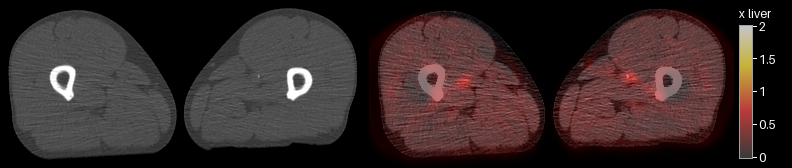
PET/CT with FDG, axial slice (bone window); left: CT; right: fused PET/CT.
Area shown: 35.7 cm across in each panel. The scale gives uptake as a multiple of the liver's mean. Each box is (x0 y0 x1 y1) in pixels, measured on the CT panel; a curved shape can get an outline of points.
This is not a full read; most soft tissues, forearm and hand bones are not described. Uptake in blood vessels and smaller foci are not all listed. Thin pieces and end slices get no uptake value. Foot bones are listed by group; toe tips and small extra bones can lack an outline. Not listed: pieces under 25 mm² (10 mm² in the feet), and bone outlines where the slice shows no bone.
Thighs.
| Structure | Location | Uptake |
|---|---|---|
| left femur | (286 66 312 101) | mean uptake 0.2 times the liver's |
| right femur | (49 63 76 101) | mean uptake 0.3 times the liver's |